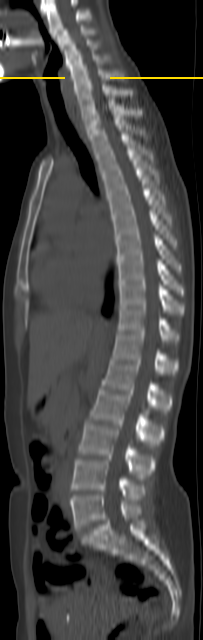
The yellow line on this side view shows where the following axial slice lies.
Level: C6.
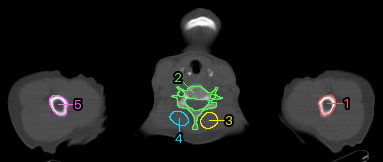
Axial CT, bone window.
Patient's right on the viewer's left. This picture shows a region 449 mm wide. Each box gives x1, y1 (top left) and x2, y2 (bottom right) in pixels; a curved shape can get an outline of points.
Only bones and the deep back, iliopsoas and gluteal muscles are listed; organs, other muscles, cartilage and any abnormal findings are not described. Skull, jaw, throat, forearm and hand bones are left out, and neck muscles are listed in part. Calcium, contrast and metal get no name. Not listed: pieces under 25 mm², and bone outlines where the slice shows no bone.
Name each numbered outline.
1: left humerus
2: C6 vertebra
3: left deep back muscles (part)
4: right deep back muscles (part)
5: right humerus